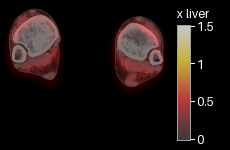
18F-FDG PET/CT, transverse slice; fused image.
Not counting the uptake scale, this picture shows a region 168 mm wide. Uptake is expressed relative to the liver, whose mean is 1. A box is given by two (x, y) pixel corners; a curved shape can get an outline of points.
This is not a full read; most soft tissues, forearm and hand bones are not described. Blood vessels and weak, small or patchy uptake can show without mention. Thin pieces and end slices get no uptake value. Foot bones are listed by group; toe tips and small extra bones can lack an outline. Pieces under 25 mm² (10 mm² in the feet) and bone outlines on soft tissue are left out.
The slice passes through the ankles or feet.
Left fibula at (149, 49)-(162, 64). Right fibula, (12, 44)-(26, 62), mean uptake 0.1 times the liver's. Left tibia, (117, 23)-(157, 60), mean uptake 0.1 times the liver's. The right tibia is at (14, 15)-(58, 56), mean uptake 0.1 times the liver's.